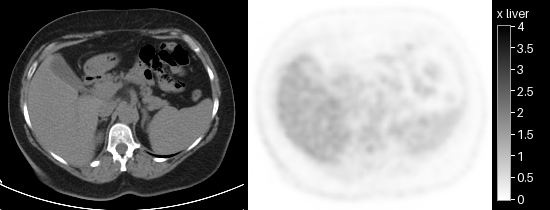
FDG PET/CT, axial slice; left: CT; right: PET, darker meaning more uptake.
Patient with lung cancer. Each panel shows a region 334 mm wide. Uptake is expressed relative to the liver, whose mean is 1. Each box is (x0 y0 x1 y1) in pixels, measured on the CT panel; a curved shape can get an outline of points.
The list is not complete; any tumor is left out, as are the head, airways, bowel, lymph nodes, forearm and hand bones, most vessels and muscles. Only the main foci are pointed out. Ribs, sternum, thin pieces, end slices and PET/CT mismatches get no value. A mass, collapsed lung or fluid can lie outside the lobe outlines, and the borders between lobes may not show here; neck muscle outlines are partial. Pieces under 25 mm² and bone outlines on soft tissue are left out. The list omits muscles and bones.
The slice passes through the abdomen.
| Structure | Location | Uptake |
|---|---|---|
| left adrenal gland | (141 108 147 127) | - |
| right adrenal gland | (99 118 107 121) | - |
| gallbladder | (51 54 82 87) | mean uptake 0.6 times the liver's |
| right kidney | (96 136 99 141) | - |
| liver | (28 56 104 164) | here 1.1 times the whole liver's mean |
| pancreas | (96 73 122 97) and (141 86 167 109) | mean uptake 0.5 times the liver's |
| spleen | (148 98 212 154) | mean uptake 0.7 times the liver's |
| stomach | (84 52 121 75) | mean uptake 0.3 times the liver's |
| aorta | (118 103 137 123) | mean uptake 0.8 times the liver's |
| inferior vena cava | (98 102 115 117) | mean uptake 0.8 times the liver's |
| portal and splenic vein | (110 83 120 90) | - |